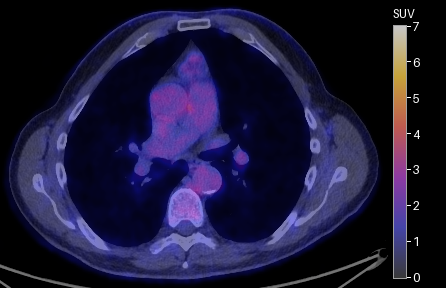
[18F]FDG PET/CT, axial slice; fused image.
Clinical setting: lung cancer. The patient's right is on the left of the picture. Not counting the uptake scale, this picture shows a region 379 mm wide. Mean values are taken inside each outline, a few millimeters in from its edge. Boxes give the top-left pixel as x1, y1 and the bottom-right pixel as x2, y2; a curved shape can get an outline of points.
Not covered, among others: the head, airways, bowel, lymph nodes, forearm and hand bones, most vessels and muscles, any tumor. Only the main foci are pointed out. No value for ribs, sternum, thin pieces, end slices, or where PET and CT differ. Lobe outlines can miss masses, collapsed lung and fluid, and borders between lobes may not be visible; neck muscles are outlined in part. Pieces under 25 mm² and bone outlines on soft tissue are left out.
Chest.
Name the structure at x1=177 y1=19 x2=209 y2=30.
Sternum.
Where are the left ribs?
At x1=249 y1=38 x2=277 y2=64 and x1=305 y1=110 x2=315 y2=129 and x1=310 y1=140 x2=319 y2=153 and x1=304 y1=168 x2=315 y2=190 and x1=267 y1=214 x2=295 y2=244.
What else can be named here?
Right middle lobe: x1=65 y1=97 x2=151 y2=182; SUVmean 0.5
Right ribs: x1=122 y1=41 x2=140 y2=58 and x1=69 y1=97 x2=86 y2=122 and x1=57 y1=134 x2=66 y2=150 and x1=56 y1=164 x2=65 y2=188 and x1=78 y1=220 x2=108 y2=250
Aorta: x1=150 y1=83 x2=185 y2=114 and x1=193 y1=165 x2=221 y2=193; SUVmean 2.2
Left upper lobe: x1=192 y1=29 x2=309 y2=151; SUVmean 0.4
Left lower lobe: x1=206 y1=142 x2=309 y2=241; SUVmean 0.5
Right deep back muscles: x1=145 y1=245 x2=181 y2=264; SUVmean 1.0
Right lower lobe: x1=69 y1=162 x2=186 y2=245; SUVmean 0.5
Pulmonary artery: x1=150 y1=81 x2=216 y2=157 and x1=235 y1=151 x2=248 y2=164; SUVmean 2.0
Vertebra: x1=169 y1=189 x2=202 y2=227 and x1=150 y1=233 x2=216 y2=253; SUVmean 1.9
Right scapula: outline 35,174 41,176 43,188 54,202 58,214 64,220 72,223 74,228 66,225 57,216 49,198 34,187 33,177
Left scapula: outline 338,167 346,170 345,178 333,183 321,206 308,219 296,225 296,220 305,217 321,204
Left deep back muscles: x1=190 y1=246 x2=228 y2=263; SUVmean 0.9
Right upper lobe: x1=92 y1=31 x2=191 y2=107; SUVmean 0.3